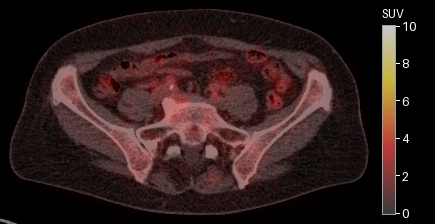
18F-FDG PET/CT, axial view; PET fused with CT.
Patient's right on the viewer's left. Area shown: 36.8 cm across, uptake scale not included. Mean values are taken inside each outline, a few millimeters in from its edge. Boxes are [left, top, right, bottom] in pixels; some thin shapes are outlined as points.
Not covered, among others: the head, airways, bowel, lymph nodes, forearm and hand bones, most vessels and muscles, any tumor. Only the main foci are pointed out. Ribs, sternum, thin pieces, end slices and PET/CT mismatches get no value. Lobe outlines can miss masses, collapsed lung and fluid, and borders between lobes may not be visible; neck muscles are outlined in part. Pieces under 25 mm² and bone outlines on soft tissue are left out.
The slice passes through the pelvis.
Left iliac artery at [211, 84, 225, 92]. Right iliac artery: [165, 77, 173, 87]. Left iliac vein: [210, 93, 224, 109]. Right iliac vein at [151, 85, 167, 104]. The left deep back muscles are at [197, 164, 230, 192], SUVmean about 1.0. Right deep back muscles, [151, 164, 185, 192], SUVmean about 0.7. The left gluteus maximus is at [260, 164, 289, 178]. The right gluteus maximus is at [91, 159, 124, 173]. Left gluteus medius outline 319,108 326,113 326,118 306,146 284,160 263,163 266,153 283,136: SUVmean about 0.7. Right gluteus medius, outline 57,107 67,108 104,134 121,150 122,160 114,160 69,136 57,118, SUVmean about 0.7. The left psoas is at [223, 87, 255, 116], SUVmean about 0.9. The left iliacus is at outline 299,96 298,103 289,115 269,126 256,127 263,117 281,110. Right psoas [120, 88, 152, 116]: SUVmean about 0.8. The right iliacus is at outline 86,97 90,97 97,104 107,108 111,113 122,119 125,124 106,120 104,116 89,106. The left ilium is at outline 313,68 326,76 330,88 329,107 313,110 276,138 262,153 255,172 240,189 233,172 234,159 254,131 278,124 296,109 307,89 308,73, SUVmean about 1.4. The right ilium is at outline 69,64 75,65 76,83 85,103 109,124 132,128 136,140 149,153 152,164 144,183 136,180 125,154 107,133 62,101 57,103 54,100 53,82 57,71, SUVmean about 1.5. Sacrum, [136, 99, 250, 155] and [205, 145, 216, 158] and [166, 147, 179, 157], SUVmean about 1.6.